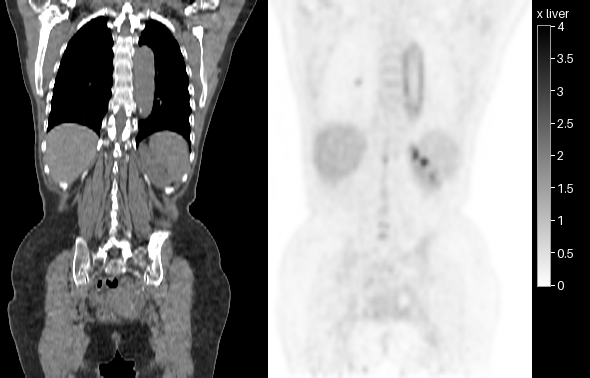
FDG PET/CT, coronal slice; CT on the left, PET in inverted gray scale on the right.
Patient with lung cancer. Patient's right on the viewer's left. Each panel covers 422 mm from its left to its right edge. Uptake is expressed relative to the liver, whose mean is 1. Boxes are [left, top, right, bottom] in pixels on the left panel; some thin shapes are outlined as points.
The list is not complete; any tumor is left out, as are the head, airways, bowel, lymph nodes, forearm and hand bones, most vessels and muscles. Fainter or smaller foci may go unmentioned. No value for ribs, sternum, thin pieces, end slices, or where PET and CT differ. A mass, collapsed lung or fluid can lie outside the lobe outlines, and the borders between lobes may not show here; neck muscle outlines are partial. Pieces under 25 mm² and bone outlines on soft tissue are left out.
The plane lies in the back part of the trunk.
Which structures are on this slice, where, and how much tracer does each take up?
[{"structure": "liver", "location": "[47, 125, 96, 180]", "uptake": "mean uptake on this slice 1.0 times the whole liver's mean"}, {"structure": "lower lobe of the left lung", "location": "[136, 53, 190, 143]", "uptake": "about 0.3 x liver"}, {"structure": "lower lobe of the right lung", "location": "[48, 59, 112, 133]", "uptake": "about 0.3 x liver"}, {"structure": "upper lobe of the left lung", "location": "[140, 19, 179, 52]", "uptake": "about 0.2 x liver"}, {"structure": "upper lobe of the right lung", "location": "[59, 19, 112, 68]", "uptake": "about 0.2 x liver"}, {"structure": "spleen", "location": "[149, 131, 188, 180]", "uptake": "about 0.7 x liver"}, {"structure": "aorta", "location": "[135, 47, 154, 118]", "uptake": "about 0.8 x liver"}, {"structure": "left paraspinal muscles", "location": "[118, 159, 150, 236] and [133, 0, 147, 11]", "uptake": "about 0.3 x liver"}, {"structure": "right paraspinal muscles", "location": "[79, 156, 112, 246] and [107, 0, 121, 11]", "uptake": "about 0.4 x liver"}, {"structure": "left gluteus maximus", "location": "[154, 259, 193, 377]", "uptake": "about 0.3 x liver"}, {"structure": "right gluteus maximus", "location": "[39, 250, 85, 377]", "uptake": "about 0.3 x liver"}, {"structure": "left gluteus medius", "location": "[162, 241, 175, 271]", "uptake": "about 0.3 x liver"}, {"structure": "left iliac bone", "location": "[146, 231, 167, 283]", "uptake": "about 0.6 x liver"}, {"structure": "right iliac bone", "location": "[72, 237, 89, 283]", "uptake": "about 0.6 x liver"}, {"structure": "sacrum", "location": "[105, 250, 147, 280] and [86, 250, 106, 280]", "uptake": "about 0.5 x liver"}, {"structure": "left clavicle", "location": "[185, 3, 202, 15]"}, {"structure": "right clavicle", "location": "[60, 0, 74, 8]"}, {"structure": "right humerus", "location": "[29, 0, 49, 15]", "uptake": "about 0.3 x liver"}, {"structure": "left scapula", "location": "outline 197,25 202,25 202,65 206,87 204,105 200,105 200,97 203,90 203,84 200,80 201,50 197,37 192,33 192,28 196,28 and [203, 0, 218, 8]"}, {"structure": "right scapula", "location": "outline 48,6 57,6 59,12 64,12 67,9 68,15 67,18 62,18 58,24 54,24 50,28 41,66 42,93 39,96 35,80 35,62 37,61 42,27 39,16", "uptake": "about 0.4 x liver"}, {"structure": "vertebrae (parts of 17 levels)", "location": "[122, 3, 131, 15] and [106, 9, 115, 15] and [129, 9, 148, 24] and [116, 12, 124, 21] and [115, 22, 120, 30] and [130, 22, 134, 30] and [115, 37, 132, 49] and [113, 50, 131, 61] and [114, 62, 131, 77] and [114, 78, 132, 90] and [113, 91, 132, 102] and [121, 103, 131, 115] and [113, 106, 118, 111] and [105, 116, 115, 140] and [122, 119, 131, 140] and [103, 141, 108, 146] and [125, 141, 130, 149] and [113, 144, 120, 155] and [113, 162, 117, 174] and [112, 178, 117, 193] and [112, 194, 117, 208] and [111, 212, 117, 224] and [109, 225, 115, 233] and [108, 237, 127, 249]", "uptake": "about 0.7 x liver"}, {"structure": "right ribs", "location": "outline 99,9 104,9 104,15 97,15 96,18 91,18 90,21 86,21 85,24 82,24 81,27 78,27 80,22 83,21 83,19 87,19 88,16 93,16 94,12 98,12 and [108, 22, 113, 27] and [113, 34, 115, 40] and [60, 44, 66, 55] and [54, 62, 58, 71] and [50, 78, 53, 86] and [47, 94, 51, 102] and [109, 103, 112, 108] and [46, 106, 50, 115] and [102, 119, 106, 127] and [44, 122, 47, 130] and [97, 137, 102, 149] and [42, 141, 44, 149] and [45, 166, 48, 174] and [82, 172, 85, 177] and [61, 181, 66, 190]"}, {"structure": "left ribs", "location": "outline 151,12 154,12 155,16 161,16 162,19 166,19 166,21 169,22 170,25 172,25 174,30 170,30 170,28 167,27 166,24 163,24 162,21 156,21 155,18 151,18 and [140, 25, 143, 30] and [134, 37, 137, 43] and [181, 47, 186, 58] and [186, 66, 191, 77] and [189, 84, 193, 96] and [190, 100, 194, 108] and [133, 106, 135, 111] and [189, 116, 193, 127] and [132, 119, 136, 127] and [190, 131, 194, 143] and [132, 137, 135, 146] and [190, 153, 193, 161] and [183, 175, 186, 180] and [145, 175, 148, 183] and [166, 187, 172, 193]"}]
There is increased uptake at [153, 159, 158, 165] and [146, 150, 149, 158] (brightest of these: up to 2.7 x liver).